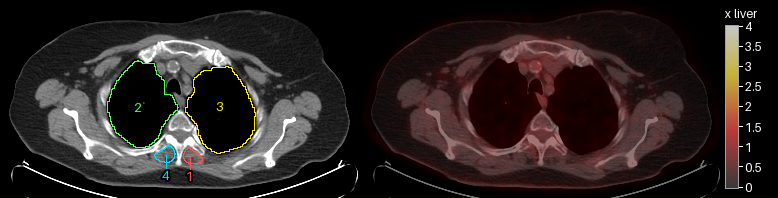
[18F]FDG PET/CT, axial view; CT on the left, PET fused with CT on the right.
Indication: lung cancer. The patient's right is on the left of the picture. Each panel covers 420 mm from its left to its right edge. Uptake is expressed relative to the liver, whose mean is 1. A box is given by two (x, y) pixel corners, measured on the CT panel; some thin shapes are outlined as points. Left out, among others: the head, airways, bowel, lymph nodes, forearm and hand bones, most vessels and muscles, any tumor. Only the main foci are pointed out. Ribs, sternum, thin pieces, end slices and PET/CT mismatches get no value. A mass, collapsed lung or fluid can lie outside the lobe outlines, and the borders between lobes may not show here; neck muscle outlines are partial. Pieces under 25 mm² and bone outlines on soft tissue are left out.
Chest.
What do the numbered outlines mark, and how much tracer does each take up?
1: left deep back muscles, mean uptake 0.3 times the liver's
2: right upper lobe, mean uptake 0.3 times the liver's
3: left upper lobe, mean uptake 0.2 times the liver's
4: right deep back muscles, mean uptake 0.4 times the liver's
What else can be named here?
Left scapula: outline (293, 117) (294, 120) (285, 126) (281, 140) (272, 150) (274, 160) (272, 166) (267, 167) (264, 162) (265, 158) (261, 156) (249, 158) (239, 165) (239, 161) (253, 154) (266, 152) (282, 134) (284, 120)
Right scapula: outline (65, 108) (77, 112) (78, 126) (86, 137) (90, 139) (92, 137) (119, 153) (95, 145) (89, 150) (93, 154) (92, 158) (86, 158) (83, 152) (86, 148) (85, 142) (77, 130) (75, 120) (64, 111)
Sternum: (161, 40)-(207, 57)
Vertebrae (parts of two levels): (169, 112)-(192, 131) and (167, 136)-(173, 139) and (185, 137)-(203, 154) and (167, 139)-(187, 165) and (157, 144)-(165, 151); mean uptake 0.5 times the liver's
Right ribs: (139, 50)-(153, 63) and (101, 87)-(108, 104) and (104, 120)-(113, 135) and (126, 145)-(157, 154)
Left ribs: (214, 51)-(228, 66) and (248, 86)-(257, 103) and (256, 110)-(261, 122) and (193, 128)-(203, 148) and (252, 128)-(261, 143)